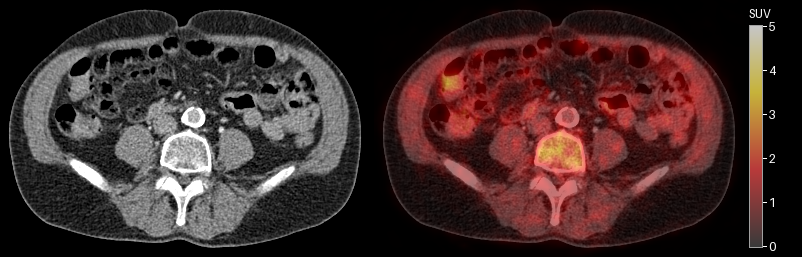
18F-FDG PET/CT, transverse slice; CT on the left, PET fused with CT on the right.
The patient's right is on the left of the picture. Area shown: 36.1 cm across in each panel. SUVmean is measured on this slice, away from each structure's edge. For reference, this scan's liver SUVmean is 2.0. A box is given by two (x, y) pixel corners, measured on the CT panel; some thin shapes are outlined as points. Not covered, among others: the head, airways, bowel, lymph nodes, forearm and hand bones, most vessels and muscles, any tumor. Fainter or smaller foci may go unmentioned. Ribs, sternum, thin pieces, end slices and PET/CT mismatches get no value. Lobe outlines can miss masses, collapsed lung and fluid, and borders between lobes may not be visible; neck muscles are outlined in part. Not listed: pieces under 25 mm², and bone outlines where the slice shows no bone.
Level of the iliac crests.
On this slice:
- Aorta: (182, 108)-(204, 125); mean SUV 1.3, below the liver
- IVC: (154, 115)-(176, 133); mean SUV 1.4, below the liver
- Left paraspinal muscles: (189, 191)-(248, 236); mean SUV 1.0
- Right paraspinal muscles: (118, 188)-(173, 233); mean SUV 0.9
- Left psoas muscle: (220, 129)-(250, 168); mean SUV 1.2
- Right psoas muscle: (117, 126)-(154, 167); mean SUV 1.2
- Left iliac bone: outline (289, 166) (294, 166) (294, 170) (287, 177) (260, 193) (258, 186)
- Right iliac bone: outline (69, 158) (74, 158) (96, 171) (107, 182) (110, 191) (92, 184) (87, 177) (78, 173) (69, 164)
- Vertebrae (parts of two levels): (160, 132)-(210, 171) and outline (168, 178) (177, 183) (182, 191) (194, 182) (201, 183) (201, 193) (191, 196) (185, 205) (184, 224) (177, 222) (178, 205) (174, 195) (162, 188) and (155, 178)-(164, 188); mean SUV 2.4